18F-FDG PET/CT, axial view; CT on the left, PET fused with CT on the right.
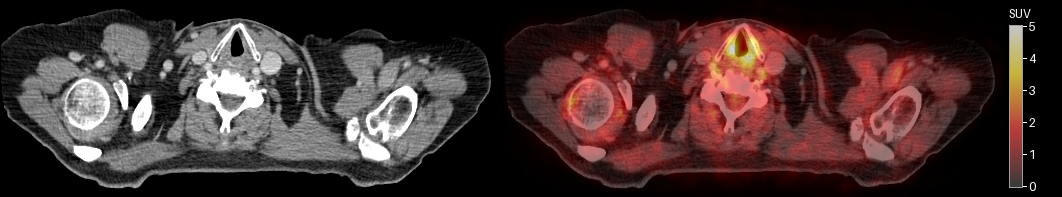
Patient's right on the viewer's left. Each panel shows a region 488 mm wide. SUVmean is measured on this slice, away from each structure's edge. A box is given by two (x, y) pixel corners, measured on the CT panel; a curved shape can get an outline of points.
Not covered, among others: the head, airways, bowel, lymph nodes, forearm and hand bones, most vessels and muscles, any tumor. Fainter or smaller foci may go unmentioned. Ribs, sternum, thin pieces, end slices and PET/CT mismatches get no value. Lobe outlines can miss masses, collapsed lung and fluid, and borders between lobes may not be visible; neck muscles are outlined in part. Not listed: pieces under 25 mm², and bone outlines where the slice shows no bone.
Lower neck.
[{"structure": "left deep back muscles (part)", "location": "(234, 115)-(262, 141)", "uptake": "SUVmean about 1.2"}, {"structure": "right deep back muscles (part)", "location": "(188, 110)-(214, 138)", "uptake": "SUVmean about 1.3"}, {"structure": "left clavicle", "location": "(346, 119)-(359, 140)"}, {"structure": "right clavicle", "location": "(131, 94)-(151, 130)", "uptake": "SUVmean about 0.9"}, {"structure": "left humerus", "location": "(366, 85)-(417, 143)", "uptake": "SUVmean about 1.0"}, {"structure": "right humerus", "location": "(63, 79)-(109, 130)", "uptake": "SUVmean about 1.1"}, {"structure": "left scapula", "location": "(358, 126)-(388, 160)", "uptake": "SUVmean about 0.6"}, {"structure": "right scapula", "location": "(74, 146)-(100, 160) and (115, 82)-(127, 109)", "uptake": "SUVmean about 1.1"}, {"structure": "cervical vertebrae (parts of two levels)", "location": "outline (208, 71) (218, 78) (224, 75) (237, 76) (246, 82) (257, 81) (254, 86) (249, 84) (248, 89) (252, 93) (262, 91) (262, 101) (257, 106) (244, 107) (230, 119) (229, 132) (227, 127) (221, 130) (223, 116) (215, 104) (201, 100) (200, 96) (217, 98) (219, 106) (228, 111) (237, 110) (246, 96) (215, 89) (216, 78) (204, 83) (201, 79) (209, 78) and (197, 82)-(217, 97)", "uptake": "SUVmean about 1.6"}]
Focal uptake in the lower neck, near the midline, in front of the spine, at (222, 37)-(255, 67): peak over SUV 5, where the scale ends.